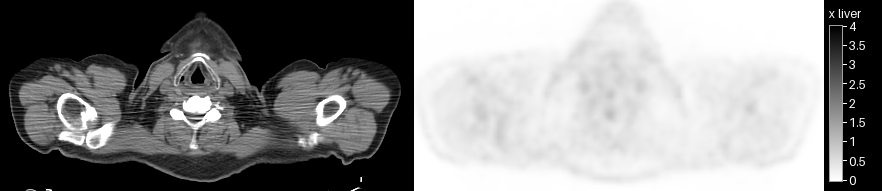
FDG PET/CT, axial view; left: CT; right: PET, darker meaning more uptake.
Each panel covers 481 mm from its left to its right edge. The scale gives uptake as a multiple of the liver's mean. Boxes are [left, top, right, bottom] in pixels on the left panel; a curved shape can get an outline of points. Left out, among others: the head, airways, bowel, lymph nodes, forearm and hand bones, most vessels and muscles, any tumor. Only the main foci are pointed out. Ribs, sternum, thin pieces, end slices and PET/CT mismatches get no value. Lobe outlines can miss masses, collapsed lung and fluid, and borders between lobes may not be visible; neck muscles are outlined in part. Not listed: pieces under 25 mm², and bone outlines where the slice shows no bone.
Level of the middle cervical spine.
On this slice:
- Left paraspinal muscles (part): [202, 126, 222, 147]; about 0.4 x liver
- Right paraspinal muscles (part): [167, 127, 187, 145]; about 0.4 x liver
- Right clavicle: [86, 124, 112, 147]; about 0.4 x liver
- Left humerus: [317, 95, 345, 125]; about 0.5 x liver
- Right humerus: [57, 93, 95, 132]; about 0.6 x liver
- Right scapula: [60, 130, 88, 144]
- Cervical vertebrae (parts of two levels): [184, 96, 209, 111] and [213, 102, 222, 109] and [170, 109, 187, 121] and [195, 109, 218, 125] and [206, 114, 219, 121] and [191, 125, 200, 129] and [190, 144, 195, 148]